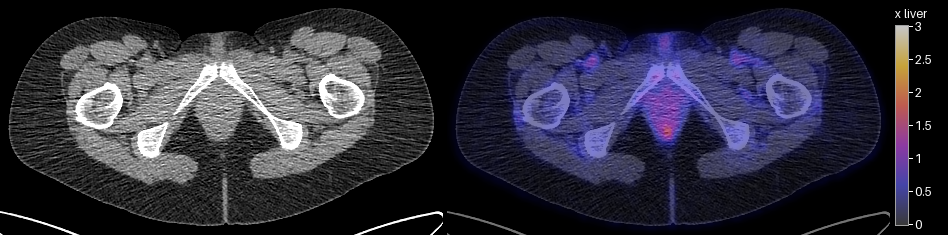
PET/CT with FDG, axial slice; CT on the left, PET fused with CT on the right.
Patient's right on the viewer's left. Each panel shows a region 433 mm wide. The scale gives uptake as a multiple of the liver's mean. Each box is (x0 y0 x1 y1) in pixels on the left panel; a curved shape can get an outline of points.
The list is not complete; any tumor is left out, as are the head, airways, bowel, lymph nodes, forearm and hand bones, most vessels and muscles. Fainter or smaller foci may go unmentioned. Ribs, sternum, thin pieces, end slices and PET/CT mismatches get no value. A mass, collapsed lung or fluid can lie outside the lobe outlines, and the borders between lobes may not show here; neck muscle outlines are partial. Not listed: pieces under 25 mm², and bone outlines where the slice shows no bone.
The slice passes through the pelvis.
Left gluteus maximus outline 361,118 368,121 368,130 334,157 297,174 256,177 253,162 259,156 275,151 297,153 326,131: mean uptake 0.2 times the liver's. The right gluteus maximus is at (75 128 195 181), mean uptake 0.2 times the liver's. Left iliopsoas, (307 62 325 78), mean uptake 0.4 times the liver's. The right iliopsoas is at (113 70 126 84). The left ischium and pubic bone are at outline 222,62 231,62 238,77 251,87 275,118 300,124 301,138 294,149 284,149 272,124 221,77 219,67, mean uptake 0.6 times the liver's. The right ischium is at (138 121 169 157), mean uptake 0.5 times the liver's. Right pubic bone, outline 205,64 215,64 217,77 172,118, mean uptake 0.7 times the liver's. Left femur, (319 74 365 118), mean uptake 0.4 times the liver's. The right femur is at (74 82 122 128), mean uptake 0.4 times the liver's.